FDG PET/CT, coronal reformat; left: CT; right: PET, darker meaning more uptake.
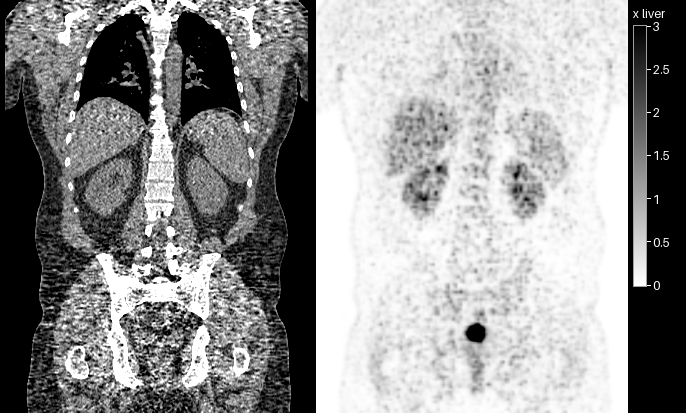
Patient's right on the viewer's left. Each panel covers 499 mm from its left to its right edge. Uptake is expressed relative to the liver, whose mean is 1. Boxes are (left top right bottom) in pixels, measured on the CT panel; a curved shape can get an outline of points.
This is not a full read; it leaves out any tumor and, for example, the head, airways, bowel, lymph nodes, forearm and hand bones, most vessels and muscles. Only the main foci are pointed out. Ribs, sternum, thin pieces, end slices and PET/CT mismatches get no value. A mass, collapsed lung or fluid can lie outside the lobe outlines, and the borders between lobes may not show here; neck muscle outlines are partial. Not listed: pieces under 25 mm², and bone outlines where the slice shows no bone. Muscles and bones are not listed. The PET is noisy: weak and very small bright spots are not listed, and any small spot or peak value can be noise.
The plane lies in the back part of the trunk.
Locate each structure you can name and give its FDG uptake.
Outlined structures:
Right adrenal: (132 142 137 150)
Left kidney: (186 158 228 216); about 1.3 x liver
Right kidney: (85 160 131 216); about 1.4 x liver
Liver: (70 100 143 178); mean uptake on this slice 1.1 times the whole liver's mean
Lower lobe of the left lung: (182 54 240 125); about 0.3 x liver
Lower lobe of the right lung: (77 56 148 123); about 0.4 x liver
Upper lobe of the left lung: (178 15 233 77); about 0.3 x liver
Upper lobe of the right lung: (84 16 143 72); about 0.3 x liver
Spleen: (187 111 248 184); about 0.8 x liver
Aorta: (166 45 181 126); about 0.9 x liver
Increased uptake in or close to the left kidney lies at (196 186 201 192), (197 165 203 179) and (207 198 213 200); brightest of these: peak above the display maximum of 3 x liver. Increased uptake in or close to the right kidney lies at (101 193 111 200), (107 170 112 173) and (120 165 127 172); brightest of these: peak above the display maximum of 3 x liver.
There is increased uptake at (149 324 168 342) (peak above the display maximum of 3 x liver).